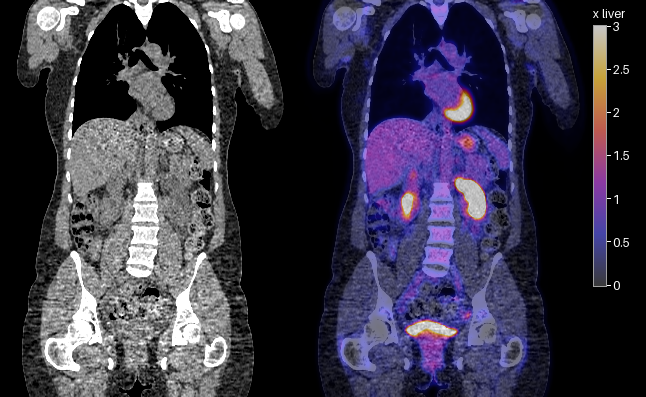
[18F]FDG PET/CT, coronal slice; left: CT; right: fused PET/CT.
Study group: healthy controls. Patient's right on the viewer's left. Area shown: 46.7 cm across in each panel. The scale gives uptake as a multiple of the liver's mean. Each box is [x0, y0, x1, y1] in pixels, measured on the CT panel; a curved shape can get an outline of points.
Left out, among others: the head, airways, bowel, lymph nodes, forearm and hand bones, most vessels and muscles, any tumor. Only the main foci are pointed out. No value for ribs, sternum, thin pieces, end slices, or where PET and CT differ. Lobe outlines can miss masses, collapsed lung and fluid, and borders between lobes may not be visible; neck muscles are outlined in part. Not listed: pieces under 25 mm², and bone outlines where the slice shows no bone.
The plane lies in the middle of the trunk.
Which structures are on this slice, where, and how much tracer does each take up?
Left adrenal gland: [160, 152, 167, 165]. Urinary bladder at [129, 327, 137, 333]. The right kidney is at [101, 201, 104, 207]. Liver [69, 120, 140, 198]: mean uptake on this slice 1.0 times the whole liver's mean. The left lower lobe is at [158, 101, 212, 140], mean uptake 0.2 times the liver's. Right lower lobe [71, 85, 135, 135]: mean uptake 0.2 times the liver's. Right middle lobe, [75, 76, 124, 99], mean uptake 0.2 times the liver's. Left upper lobe, [148, 4, 211, 106], mean uptake 0.2 times the liver's. The right upper lobe is at [77, 6, 145, 81], mean uptake 0.2 times the liver's. Pancreas [170, 157, 191, 169]: mean uptake 0.9 times the liver's. The spleen is at [176, 127, 212, 169], mean uptake 0.8 times the liver's. Stomach [160, 135, 182, 153]: mean uptake 1.4 times the liver's. Myocardium, [154, 98, 174, 118], peak above 3 times the liver's mean, the top of the scale. Left atrium [130, 75, 162, 104]: mean uptake 0.8 times the liver's. The aorta is at [144, 126, 157, 176] and [147, 45, 161, 59], mean uptake 0.9 times the liver's. The left iliac vein is at [155, 265, 165, 289]. The right iliac vein is at [116, 272, 122, 279]. Inferior vena cava at [127, 114, 140, 137] and [127, 141, 136, 170]. Pulmonary artery, [121, 66, 139, 77] and [154, 57, 165, 66], mean uptake 0.8 times the liver's. Left gluteus maximus, [199, 375, 216, 396] and [220, 303, 228, 329], mean uptake 0.2 times the liver's. The right gluteus maximus is at [57, 379, 71, 396] and [43, 316, 47, 329], mean uptake 0.2 times the liver's. Left gluteus medius, [194, 259, 226, 334], mean uptake 0.2 times the liver's. Right gluteus medius [43, 256, 75, 337]: mean uptake 0.2 times the liver's. Left gluteus minimus: outline 192,293 193,298 197,302 200,311 203,313 209,325 211,334 205,332 194,311 191,299. The right gluteus minimus is at outline 76,286 78,286 80,290 80,301 78,308 73,313 71,318 68,319 68,321 59,331 59,333 55,336 55,333 58,333 60,328 62,327 66,313 69,310 69,306 72,304 74,298 74,290 76,289, mean uptake 0.3 times the liver's. The left iliopsoas is at [158, 204, 193, 295], mean uptake 0.2 times the liver's. Right iliopsoas outline 127,199 129,199 131,205 132,216 129,223 130,236 126,252 114,276 103,292 96,298 85,285 81,261 84,259 95,272 100,273 102,249 104,248 105,240 121,217: mean uptake 0.2 times the liver's. Left ilium and acetabulum, outline 201,252 204,253 205,257 195,272 188,292 189,305 197,318 197,326 187,327 184,330 188,340 185,345 171,345 173,328 177,317 176,299 179,293 188,285 194,271 196,258, mean uptake 0.4 times the liver's. The left inferior pubic (ischiopubic) ramus is at [159, 357, 165, 368]. Right ilium and acetabulum, outline 73,251 76,252 80,261 84,285 95,302 95,315 101,337 100,342 90,342 92,335 95,333 92,326 88,326 83,321 74,321 76,319 73,316 79,308 82,289 74,259 69,255, mean uptake 0.4 times the liver's. Right inferior pubic (ischiopubic) ramus at [109, 359, 112, 368]. Sacrum [126, 267, 150, 276]: mean uptake 0.6 times the liver's. The right clavicle is at [66, 0, 83, 5]. The left femur is at [204, 337, 225, 367] and [183, 324, 200, 342], mean uptake 0.2 times the liver's. Right femur, [45, 319, 91, 371], mean uptake 0.2 times the liver's. Left humerus at [230, 13, 244, 28]. Right humerus [37, 4, 59, 30]: mean uptake 0.3 times the liver's. Left scapula [208, 9, 231, 31] and [227, 0, 242, 5]: mean uptake 0.4 times the liver's. Right scapula [55, 4, 77, 30]: mean uptake 0.4 times the liver's. The vertebrae (parts of six levels) are at [130, 0, 154, 18] and [139, 18, 148, 24] and [135, 183, 155, 200] and [132, 205, 157, 222] and [131, 226, 158, 244] and [127, 246, 155, 267], mean uptake 0.9 times the liver's. The right ribs are at [124, 1, 129, 5] and [88, 31, 92, 39] and [77, 57, 80, 65] and [73, 78, 76, 84] and [71, 98, 73, 106] and [69, 113, 72, 121] and [68, 129, 71, 138] and [67, 151, 68, 157] and [66, 171, 68, 181] and [68, 195, 71, 201]. Left ribs: [158, 0, 167, 2] and [189, 19, 197, 27] and [205, 44, 207, 50] and [208, 64, 211, 71] and [212, 86, 214, 94] and [212, 105, 214, 113] and [212, 123, 214, 132] and [212, 139, 214, 150] and [213, 163, 216, 170] and [215, 183, 217, 191].
Increased uptake in or close to the urinary bladder lies at [110, 321, 160, 336]; peak above 3 times the liver's mean, the top of the scale. The bladder's area of uptake on PET is larger than its outline on the CT.
There is increased uptake at [158, 177, 189, 219] and [105, 192, 118, 216] (highest among them: peak above 3 times the liver's mean, the top of the scale).